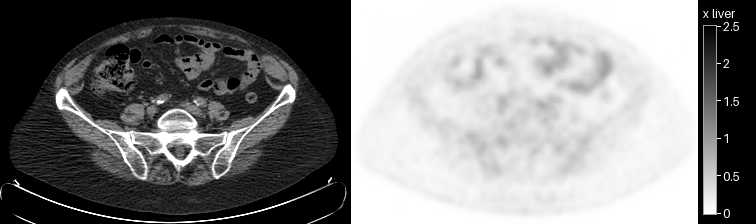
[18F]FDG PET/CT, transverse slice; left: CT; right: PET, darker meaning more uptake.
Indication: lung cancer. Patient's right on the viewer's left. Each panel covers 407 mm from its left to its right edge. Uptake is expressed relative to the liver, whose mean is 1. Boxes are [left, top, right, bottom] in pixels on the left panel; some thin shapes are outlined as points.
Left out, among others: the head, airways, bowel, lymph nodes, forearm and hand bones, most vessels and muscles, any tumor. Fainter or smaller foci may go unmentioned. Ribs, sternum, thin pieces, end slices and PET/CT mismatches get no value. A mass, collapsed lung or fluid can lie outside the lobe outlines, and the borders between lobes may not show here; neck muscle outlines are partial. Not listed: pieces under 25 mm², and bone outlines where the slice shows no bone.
Pelvic level.
Anatomy and uptake:
- Left iliac artery: [194, 97, 205, 106]
- Right iliac artery: [153, 94, 167, 103]
- Left iliac vein: [181, 102, 203, 116]
- Right common iliac vein: [147, 106, 156, 115]
- Left deep back muscles: [185, 163, 209, 184]; mean uptake 0.2 times the liver's
- Right deep back muscles: [149, 160, 173, 183]; mean uptake 0.3 times the liver's
- Left gluteus maximus: [233, 149, 262, 173]; mean uptake 0.2 times the liver's
- Right gluteus maximus: [88, 150, 128, 178]; mean uptake 0.2 times the liver's
- Left gluteus medius: outline 286,104 290,106 290,114 278,131 253,148 241,152 240,147 248,135; mean uptake 0.2 times the liver's
- Right gluteus medius: outline 64,111 102,134 114,144 120,155 113,156 79,137 62,118; mean uptake 0.3 times the liver's
- Left psoas: [207, 102, 227, 119]; mean uptake 0.2 times the liver's
- Left iliacus: [230, 116, 256, 128]
- Right psoas: [122, 104, 143, 123]; mean uptake 0.3 times the liver's
- Right iliacus: [95, 120, 125, 129]
- Left ilium: outline 287,85 294,91 293,100 256,124 239,142 226,172 215,178 212,164 217,153 224,147 228,134 252,125 274,104; mean uptake 0.5 times the liver's
- Right ilium: outline 61,89 66,91 80,111 100,126 115,132 129,132 130,142 142,156 147,168 144,179 133,173 118,146 106,133 72,111 58,107 56,94; mean uptake 0.5 times the liver's
- Sacrum: [130, 129, 226, 169]; mean uptake 0.5 times the liver's
- Vertebra: [158, 109, 196, 128]; mean uptake 0.4 times the liver's